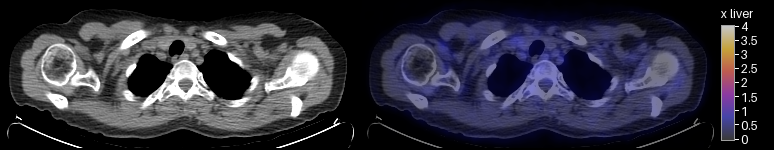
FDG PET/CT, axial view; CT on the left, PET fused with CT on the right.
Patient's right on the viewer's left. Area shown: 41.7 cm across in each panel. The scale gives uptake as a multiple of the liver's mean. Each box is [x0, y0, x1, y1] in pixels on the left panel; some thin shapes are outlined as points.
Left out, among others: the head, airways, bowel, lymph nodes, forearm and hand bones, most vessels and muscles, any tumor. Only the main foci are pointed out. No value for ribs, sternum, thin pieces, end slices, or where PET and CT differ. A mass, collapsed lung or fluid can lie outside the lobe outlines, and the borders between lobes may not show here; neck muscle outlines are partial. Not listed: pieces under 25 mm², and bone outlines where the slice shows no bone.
The slice passes through the thoracic inlet.
Left upper lobe, [198, 51, 250, 98], mean uptake 0.2 times the liver's. Right upper lobe [128, 54, 170, 96]: mean uptake 0.2 times the liver's. The left thyroid lobe is at [178, 36, 195, 49]. The right thyroid lobe is at [160, 36, 177, 49]. Left deep back muscles, [189, 97, 211, 116], mean uptake 0.3 times the liver's. Right deep back muscles [156, 96, 180, 116]: mean uptake 0.4 times the liver's. Left clavicle: [206, 32, 226, 45]. Right clavicle: [121, 31, 144, 49]. The left humerus is at [288, 52, 318, 83], mean uptake 0.1 times the liver's. The right humerus is at [41, 44, 76, 85], mean uptake 0.2 times the liver's. The left scapula is at [265, 69, 303, 90] and [291, 96, 302, 115], mean uptake 0.3 times the liver's. Right scapula, [68, 70, 99, 90] and [47, 93, 67, 107], mean uptake 0.3 times the liver's. The vertebrae (parts of two levels) are at [171, 61, 197, 78] and outline 192,77 208,92 210,99 196,93 189,97 173,93 159,100 162,93 177,78 180,90 183,92 190,90 193,85. The right ribs are at [126, 64, 135, 76] and [144, 76, 170, 105] and [125, 91, 134, 100]. Left ribs at [229, 52, 241, 66] and outline 199,74 208,87 206,89 212,91 218,99 230,101 247,99 237,106 226,106 220,103 216,97 213,98 208,93 199,81 and [249, 77, 257, 90].